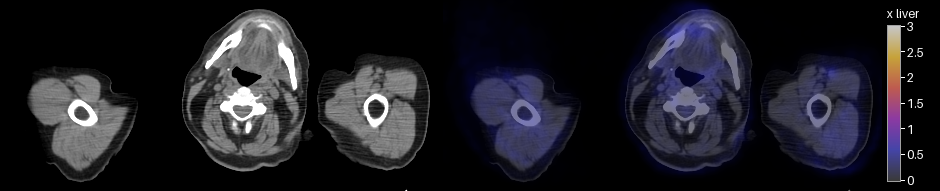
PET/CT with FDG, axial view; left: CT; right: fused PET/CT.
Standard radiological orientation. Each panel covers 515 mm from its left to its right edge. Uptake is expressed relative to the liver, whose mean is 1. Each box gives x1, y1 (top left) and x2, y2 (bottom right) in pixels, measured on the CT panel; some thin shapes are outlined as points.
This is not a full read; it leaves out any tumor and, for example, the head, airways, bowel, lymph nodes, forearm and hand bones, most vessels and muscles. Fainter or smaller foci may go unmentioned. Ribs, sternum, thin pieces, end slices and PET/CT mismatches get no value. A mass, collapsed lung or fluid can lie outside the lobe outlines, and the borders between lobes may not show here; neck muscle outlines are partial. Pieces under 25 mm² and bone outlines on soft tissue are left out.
Level of the upper cervical spine.
Left humerus x1=364 y1=94 x2=387 y2=126: mean uptake 0.2 times the liver's. Right humerus, x1=68 y1=100 x2=96 y2=125, mean uptake 0.3 times the liver's. The cervical vertebrae (parts of two levels) are at x1=239 y1=87 x2=248 y2=92 and x1=220 y1=93 x2=265 y2=119 and x1=245 y1=122 x2=250 y2=132.